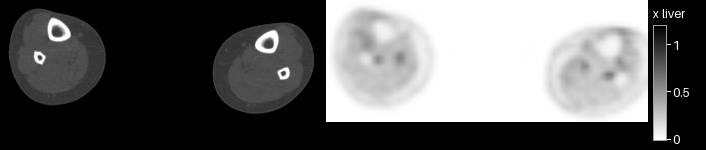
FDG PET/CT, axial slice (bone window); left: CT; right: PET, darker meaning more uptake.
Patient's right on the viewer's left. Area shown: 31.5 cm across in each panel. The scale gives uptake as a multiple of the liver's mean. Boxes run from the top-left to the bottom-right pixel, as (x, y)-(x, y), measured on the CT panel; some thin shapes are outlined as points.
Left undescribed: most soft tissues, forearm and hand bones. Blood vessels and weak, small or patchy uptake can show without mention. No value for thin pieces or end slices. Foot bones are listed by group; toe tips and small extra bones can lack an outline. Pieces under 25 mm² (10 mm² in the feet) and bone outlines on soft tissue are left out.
The slice passes through the lower legs.
[{"structure": "left fibula", "location": "(277, 66)-(290, 80)"}, {"structure": "right fibula", "location": "(33, 50)-(45, 64)"}, {"structure": "left tibia", "location": "(255, 29)-(279, 54)", "uptake": "mean uptake 0.3 times the liver's"}, {"structure": "right tibia", "location": "(46, 17)-(70, 42)", "uptake": "mean uptake 0.1 times the liver's"}]